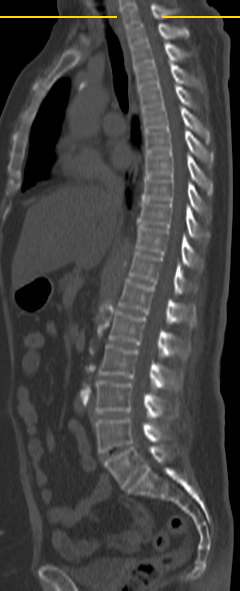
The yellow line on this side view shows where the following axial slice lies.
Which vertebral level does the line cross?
Level: T1.
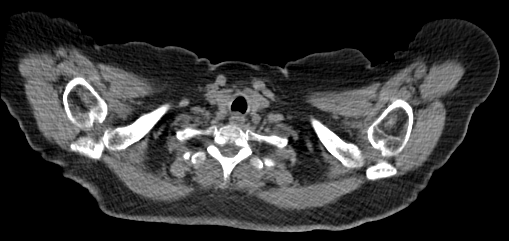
Axial CT, soft-tissue window.
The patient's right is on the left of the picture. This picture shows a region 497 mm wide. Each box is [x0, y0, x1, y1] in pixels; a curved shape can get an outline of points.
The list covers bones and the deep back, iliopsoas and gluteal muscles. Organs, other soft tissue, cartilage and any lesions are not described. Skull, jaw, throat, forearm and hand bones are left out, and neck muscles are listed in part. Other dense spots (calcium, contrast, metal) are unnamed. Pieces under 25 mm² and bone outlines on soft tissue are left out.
Structures:
T1 vertebra: [208, 126, 251, 180]
Part of T2: [192, 152, 203, 162] and [252, 158, 262, 166]
Left 1st rib: [254, 136, 287, 146]
Left 2nd rib: [265, 160, 272, 165]
Right 1st rib: [177, 129, 197, 139]
Right 2nd rib: [184, 153, 190, 157]
Left clavicle: outline 313,120 362,151 362,161 347,165 334,155 316,132
Right clavicle: outline 162,106 166,106 165,111 140,138 121,148 105,145 107,130 130,126
Left humerus: [368, 99, 412, 158]
Right humerus: [64, 77, 106, 130]
Left scapula: [367, 157, 394, 179]
Right scapula: [72, 131, 104, 158]
Left deep back muscles: [232, 163, 260, 186]
Right deep back muscles: [195, 158, 220, 183]